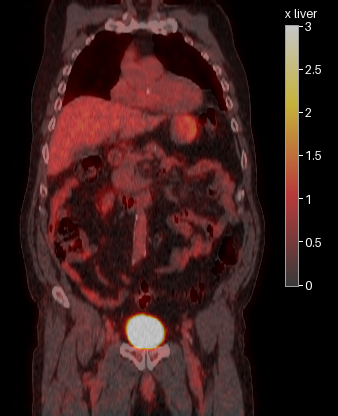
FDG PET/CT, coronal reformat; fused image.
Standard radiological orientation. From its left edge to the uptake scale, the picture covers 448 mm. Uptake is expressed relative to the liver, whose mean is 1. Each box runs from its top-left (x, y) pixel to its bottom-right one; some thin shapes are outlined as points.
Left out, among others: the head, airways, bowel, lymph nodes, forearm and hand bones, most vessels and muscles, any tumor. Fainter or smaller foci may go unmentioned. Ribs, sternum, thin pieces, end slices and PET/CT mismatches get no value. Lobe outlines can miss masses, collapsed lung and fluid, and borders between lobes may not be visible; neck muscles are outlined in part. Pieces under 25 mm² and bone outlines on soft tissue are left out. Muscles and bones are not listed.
The plane lies in the middle of the trunk.
Structures:
Urinary bladder: (126, 316) to (161, 346); peak over 3 x liver, where the scale ends
Gallbladder: (73, 147) to (96, 159)
Liver: (48, 97) to (164, 174); here 1.0 times the whole liver's mean
Right middle lobe: (65, 75) to (116, 102); mean uptake 0.3 times the liver's
Left upper lobe: outline (155, 34) (162, 34) (163, 38) (166, 38) (167, 34) (181, 34) (184, 43) (188, 47) (192, 47) (196, 53) (199, 53) (202, 59) (205, 59) (220, 84) (225, 108) (221, 108) (219, 100) (209, 87) (202, 87) (201, 83) (196, 83) (187, 74) (176, 74) (175, 71) (170, 71) (169, 68) (163, 65) (155, 52) (155, 41) (153, 40); mean uptake 0.2 times the liver's
Right upper lobe: (69, 31) to (131, 77); mean uptake 0.2 times the liver's
Pancreas: (112, 153) to (139, 193) and (144, 144) to (165, 159); mean uptake 0.6 times the liver's
Stomach: (170, 116) to (195, 143); mean uptake 1.0 times the liver's
Myocardium: outline (162, 75) (184, 75) (185, 78) (190, 78) (191, 81) (198, 84) (202, 94) (201, 105) (198, 108) (194, 108) (193, 112) (161, 112) (161, 109) (156, 108) (155, 103) (150, 99) (150, 94) (154, 94) (161, 103) (165, 103) (166, 106) (172, 106) (173, 109) (184, 109) (185, 106) (191, 106) (192, 103) (196, 102) (195, 91) (184, 80) (168, 80) (167, 83) (162, 84) (162, 87) (158, 87) (155, 81) (161, 78); mean uptake 0.6 times the liver's
Right atrium: (110, 75) to (144, 105); mean uptake 0.7 times the liver's
Left ventricle: (150, 81) to (195, 108); mean uptake 0.7 times the liver's
Right ventricle: (144, 97) to (155, 108)
Aorta: (120, 50) to (147, 87) and (133, 206) to (146, 255); mean uptake 0.7 times the liver's
Left external iliac or femoral artery: (182, 328) to (193, 343)
Right common iliac artery: (132, 253) to (138, 262)
Right external iliac or femoral artery: (105, 319) to (110, 327)
Left femoral vein: (181, 338) to (191, 362)
Right external iliac or femoral vein: (106, 328) to (112, 340)
Portal and splenic vein: (132, 153) to (152, 159) and (109, 131) to (116, 143)
Main pulmonary artery: (141, 56) to (161, 77); mean uptake 0.7 times the liver's